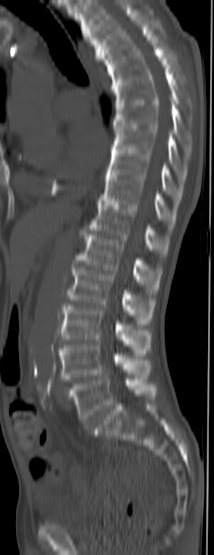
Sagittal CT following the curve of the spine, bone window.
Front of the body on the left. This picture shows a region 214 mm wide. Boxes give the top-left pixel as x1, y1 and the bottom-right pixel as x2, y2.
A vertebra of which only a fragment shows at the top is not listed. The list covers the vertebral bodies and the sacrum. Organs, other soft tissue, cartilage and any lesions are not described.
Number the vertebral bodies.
Vertebral bodies, top to bottom:
T2: x1=67 y1=0 x2=76 y2=10 (cut by the top edge)
T3: x1=75 y1=0 x2=102 y2=26 (cut by the top edge)
T4: x1=92 y1=18 x2=119 y2=44
T5: x1=109 y1=38 x2=136 y2=64
T6: x1=117 y1=59 x2=148 y2=84
T7: x1=118 y1=83 x2=156 y2=104
T8: x1=117 y1=105 x2=158 y2=125
T9: x1=118 y1=125 x2=155 y2=150
T10: x1=113 y1=150 x2=149 y2=179
T11: x1=105 y1=180 x2=142 y2=209
T12: x1=91 y1=208 x2=132 y2=235
L1: x1=87 y1=235 x2=122 y2=269
L2: x1=74 y1=270 x2=112 y2=304
L3: x1=63 y1=305 x2=102 y2=339
L4: x1=63 y1=345 x2=101 y2=374
L5: x1=75 y1=380 x2=111 y2=416
Sacrum and coccyx: x1=94 y1=405 x2=190 y2=544